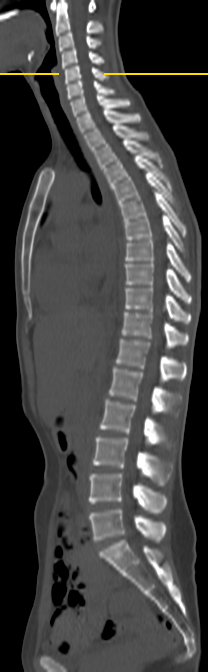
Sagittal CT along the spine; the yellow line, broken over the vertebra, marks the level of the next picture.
The line crosses the C5 vertebral body.
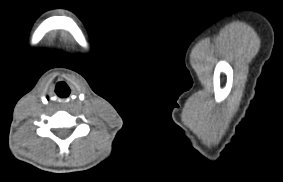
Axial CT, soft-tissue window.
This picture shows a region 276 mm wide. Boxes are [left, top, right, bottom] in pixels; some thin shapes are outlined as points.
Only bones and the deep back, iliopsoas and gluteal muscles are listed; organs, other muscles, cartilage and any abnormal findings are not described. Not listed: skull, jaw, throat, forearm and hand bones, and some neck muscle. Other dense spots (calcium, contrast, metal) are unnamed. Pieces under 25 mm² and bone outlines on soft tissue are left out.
Anatomy:
- C5: outline 57,111 76,116 71,126 48,128 60,141 68,139 77,128 88,128 85,135 69,141 66,152 61,152 53,138 37,134 40,127 34,123 41,120 41,115 53,116
- Part of C6: [78, 125, 88, 129]
- Left humerus: [213, 61, 232, 103]